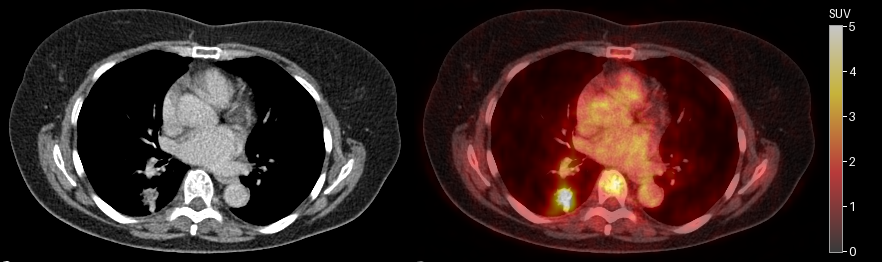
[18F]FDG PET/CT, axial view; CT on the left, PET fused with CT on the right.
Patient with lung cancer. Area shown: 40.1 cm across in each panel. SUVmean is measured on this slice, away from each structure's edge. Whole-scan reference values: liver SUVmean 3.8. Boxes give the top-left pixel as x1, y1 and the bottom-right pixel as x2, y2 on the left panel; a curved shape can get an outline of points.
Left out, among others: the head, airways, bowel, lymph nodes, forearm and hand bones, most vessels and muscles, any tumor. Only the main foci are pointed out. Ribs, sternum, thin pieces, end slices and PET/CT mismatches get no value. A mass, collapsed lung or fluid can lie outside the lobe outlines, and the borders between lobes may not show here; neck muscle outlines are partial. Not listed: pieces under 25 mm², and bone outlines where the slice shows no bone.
Thoracic level.
Left lower lobe, x1=232 y1=125 x2=323 y2=224, SUVmean about 0.8, well below the liver. Right lower lobe, x1=78 y1=124 x2=188 y2=215, SUVmean about 0.8, well below the liver. Right middle lobe, x1=78 y1=59 x2=172 y2=152, SUVmean about 0.7, well below the liver. Left upper lobe x1=220 y1=58 x2=320 y2=153: SUVmean about 0.7, well below the liver. Right upper lobe at x1=133 y1=51 x2=191 y2=80. Myocardium at x1=229 y1=104 x2=246 y2=118. Left atrium, x1=178 y1=125 x2=240 y2=167, SUVmean about 2.5, below the liver. The right atrium is at x1=160 y1=87 x2=177 y2=126, SUVmean about 2.0, below the liver. Right ventricle, x1=189 y1=70 x2=232 y2=104, SUVmean about 2.3, below the liver. The aorta is at x1=178 y1=94 x2=214 y2=126 and x1=223 y1=182 x2=249 y2=207, SUVmean about 2.5, below the liver. The left deep back muscles are at x1=200 y1=221 x2=237 y2=237, SUVmean about 1.0. The right deep back muscles are at x1=152 y1=218 x2=189 y2=234, SUVmean about 1.3. Left scapula: x1=325 y1=160 x2=352 y2=192. Right scapula at x1=53 y1=146 x2=75 y2=185. Sternum at x1=191 y1=47 x2=221 y2=58. The vertebrae (parts of two levels) are at x1=184 y1=170 x2=212 y2=204 and x1=166 y1=207 x2=222 y2=221 and x1=190 y1=225 x2=196 y2=234, SUVmean about 3.2. Right ribs at x1=93 y1=62 x2=112 y2=80 and x1=72 y1=99 x2=82 y2=123 and x1=73 y1=151 x2=83 y2=175 and x1=93 y1=196 x2=136 y2=223. Left ribs at x1=297 y1=76 x2=319 y2=101 and x1=324 y1=128 x2=331 y2=152 and x1=312 y1=174 x2=323 y2=200 and x1=260 y1=215 x2=296 y2=232.
A focus of increased uptake lies in the chest, right of the midline, next to the right lower lobe, at x1=148 y1=192 x2=155 y2=204; peak over SUV 5, where the scale ends.